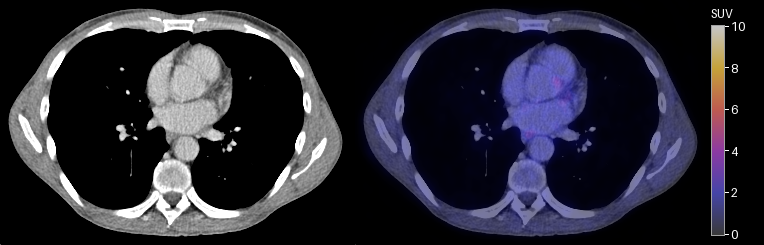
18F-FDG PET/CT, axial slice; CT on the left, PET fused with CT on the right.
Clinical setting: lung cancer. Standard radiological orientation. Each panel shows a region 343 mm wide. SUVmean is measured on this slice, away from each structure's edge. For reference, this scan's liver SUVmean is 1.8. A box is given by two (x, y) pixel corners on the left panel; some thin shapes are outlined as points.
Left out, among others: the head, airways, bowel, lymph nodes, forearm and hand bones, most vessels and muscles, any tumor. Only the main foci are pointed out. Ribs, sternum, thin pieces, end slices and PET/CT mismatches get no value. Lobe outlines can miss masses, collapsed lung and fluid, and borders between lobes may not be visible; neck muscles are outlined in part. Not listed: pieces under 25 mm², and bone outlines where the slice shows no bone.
Chest.
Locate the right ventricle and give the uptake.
At (185, 46)-(219, 79); SUVmean 1.7, similar to the liver.
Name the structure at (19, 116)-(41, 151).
Right scapula.
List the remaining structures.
Left deep back muscles: (176, 214)-(218, 231); SUVmean 0.9
Left lower lobe: (191, 111)-(302, 208); SUVmean 0.3, well below the liver
Left atrium: (157, 100)-(215, 131); SUVmean 1.8, similar to the liver
Left upper lobe: (191, 31)-(302, 123); SUVmean 0.2, well below the liver
Right ribs: (86, 23)-(113, 36) and (48, 54)-(64, 77) and (40, 98)-(48, 120) and (48, 137)-(55, 159) and (62, 175)-(82, 205) and outline (153, 192) (157, 195) (156, 200) (138, 216) (126, 217) (119, 213) (123, 209) (133, 208) (143, 203)
Right atrium: (145, 57)-(168, 100); SUVmean 1.6, similar to the liver
Right upper lobe: (99, 29)-(190, 56); SUVmean 0.3, well below the liver
Left ribs: (245, 26)-(269, 37) and (290, 58)-(302, 77) and (303, 94)-(310, 113) and (296, 132)-(304, 153) and (270, 168)-(289, 196) and outline (191, 188) (208, 205) (236, 213) (231, 217) (207, 215) (188, 197)
Right lower lobe: (48, 104)-(168, 208); SUVmean 0.3, well below the liver
Right deep back muscles: (134, 214)-(165, 231); SUVmean 0.9
Right middle lobe: (49, 35)-(158, 117); SUVmean 0.3, well below the liver
Sternum: (162, 19)-(194, 30)
Left scapula: (293, 139)-(325, 177)
Aorta: (171, 66)-(204, 99) and (174, 137)-(199, 160); SUVmean 1.7, similar to the liver
Vertebrae (parts of two levels): (157, 197)-(168, 207) and (177, 197)-(188, 207) and (159, 208)-(185, 224)